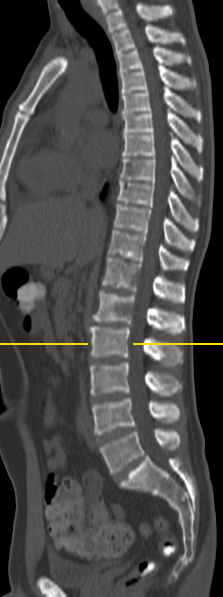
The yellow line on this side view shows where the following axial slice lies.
The line runs through the body of L2.
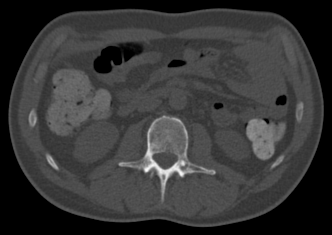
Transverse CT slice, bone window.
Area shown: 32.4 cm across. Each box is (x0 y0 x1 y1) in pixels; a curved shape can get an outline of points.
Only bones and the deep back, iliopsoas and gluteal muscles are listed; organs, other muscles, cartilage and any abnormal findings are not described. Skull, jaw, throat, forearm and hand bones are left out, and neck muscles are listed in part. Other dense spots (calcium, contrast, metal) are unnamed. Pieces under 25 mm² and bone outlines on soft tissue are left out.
On this slice:
- L2 vertebra: outline 162,115 175,117 183,123 187,134 187,161 214,169 212,175 204,171 188,171 181,176 173,171 164,183 163,199 161,180 154,167 144,171 143,168 119,165 144,158 148,128
- Left 10th rib: (296 102 303 119)
- Left 11th rib: (272 155 283 167)
- Right 10th rib: (28 109 37 125)
- Right 11th rib: (45 152 57 168)
- Left deep back muscles: (168 174 234 213)
- Right deep back muscles: (92 171 158 210)
- Left psoas: (192 125 211 161)
- Right psoas: (119 125 141 158)